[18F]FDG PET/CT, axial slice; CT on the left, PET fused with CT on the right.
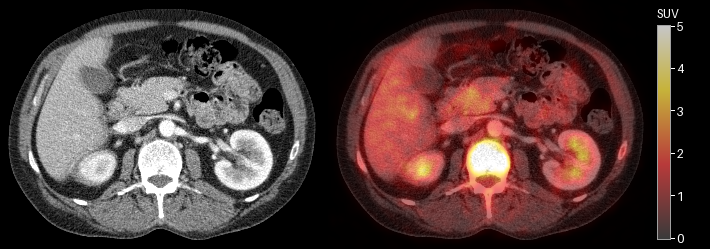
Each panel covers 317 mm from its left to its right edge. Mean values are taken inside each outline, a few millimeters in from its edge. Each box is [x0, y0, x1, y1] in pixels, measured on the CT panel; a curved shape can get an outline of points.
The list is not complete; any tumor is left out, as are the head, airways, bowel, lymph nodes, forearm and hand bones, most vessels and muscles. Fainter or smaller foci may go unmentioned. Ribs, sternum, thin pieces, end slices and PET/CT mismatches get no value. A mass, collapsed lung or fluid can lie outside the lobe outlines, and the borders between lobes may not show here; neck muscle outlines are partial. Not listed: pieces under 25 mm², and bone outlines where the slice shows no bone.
The slice passes through the abdomen.
Gallbladder, [81, 68, 114, 93], SUVmean 1.0, below the liver. The left kidney is at [214, 129, 271, 190], SUVmean 2.1, above the liver. Right kidney, [78, 152, 114, 182], SUVmean 2.8, above the liver. Liver [35, 37, 113, 181]: SUVmean 1.8. Pancreas [131, 77, 188, 113]: SUVmean 2.1, above the liver. Aorta: [158, 120, 174, 136]. Inferior vena cava [121, 116, 145, 131]: SUVmean 1.5, below the liver. Left deep back muscles, [166, 193, 230, 228], SUVmean 0.8. Right deep back muscles [92, 196, 156, 228]: SUVmean 0.7. The left psoas is at [184, 149, 199, 178], SUVmean 0.9. The right psoas is at [123, 151, 133, 178]. The vertebra is at outline 155,140 163,140 177,149 180,156 177,181 191,188 178,185 173,192 164,193 162,216 158,213 157,194 147,193 143,185 122,195 118,193 141,181 138,157 141,149, above SUV 5, the top of the scale. The right ribs are at [29, 152, 37, 172] and [75, 200, 86, 204]. Left ribs at [291, 143, 297, 159] and [246, 196, 257, 201].